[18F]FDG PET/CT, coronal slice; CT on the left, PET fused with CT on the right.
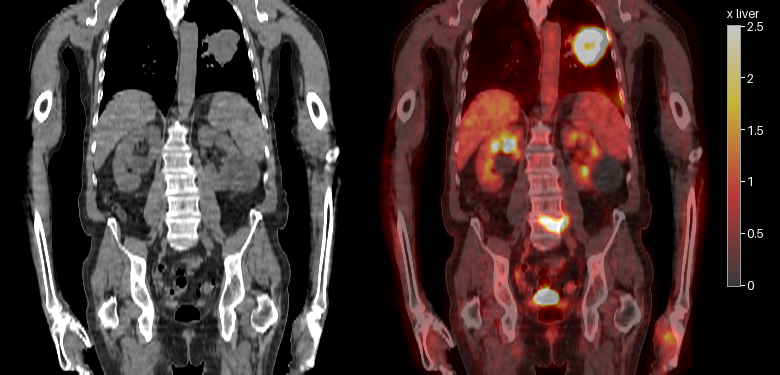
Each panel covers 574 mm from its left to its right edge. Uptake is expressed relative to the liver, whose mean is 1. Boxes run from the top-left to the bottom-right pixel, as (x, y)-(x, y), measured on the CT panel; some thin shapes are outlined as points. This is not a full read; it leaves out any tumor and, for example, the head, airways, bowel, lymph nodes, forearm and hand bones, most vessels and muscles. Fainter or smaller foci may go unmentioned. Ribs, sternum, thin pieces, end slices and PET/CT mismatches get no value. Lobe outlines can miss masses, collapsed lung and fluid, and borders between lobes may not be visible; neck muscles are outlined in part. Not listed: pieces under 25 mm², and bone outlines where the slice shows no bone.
The plane lies in the back part of the trunk.
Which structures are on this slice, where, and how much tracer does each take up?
Left kidney (197, 125)-(242, 190): mean uptake 0.8 times the liver's. The right kidney is at (112, 125)-(160, 193), mean uptake 1.2 times the liver's. Liver, (95, 91)-(155, 168), here 1.1 times the whole liver's mean. Left lower lobe, (196, 47)-(260, 115) and (185, 0)-(237, 55), mean uptake 0.5 times the liver's away from the focus. The right lower lobe is at (100, 19)-(176, 115), mean uptake 0.3 times the liver's. Right middle lobe: (105, 53)-(118, 65). Right upper lobe, (107, 0)-(166, 55), mean uptake 0.2 times the liver's. Spleen, (208, 94)-(263, 158), mean uptake 0.8 times the liver's. Aorta, (178, 22)-(197, 118), mean uptake 0.8 times the liver's. Left iliac vein: (199, 231)-(213, 249). Right iliac vein at (161, 237)-(165, 246). The left gluteus maximus is at (230, 344)-(253, 374), mean uptake 0.2 times the liver's. The right gluteus maximus is at (120, 341)-(156, 374), mean uptake 0.3 times the liver's. Left gluteus medius (248, 222)-(278, 293): mean uptake 0.3 times the liver's. Right gluteus medius, (92, 228)-(120, 302), mean uptake 0.3 times the liver's. Left gluteus minimus at (241, 256)-(255, 290). The right gluteus minimus is at (122, 256)-(129, 286). Left psoas outline (194, 153) (196, 153) (202, 174) (214, 194) (219, 212) (219, 236) (215, 236) (214, 233) (208, 230) (203, 218) (201, 187) (197, 183) (197, 169) (193, 161): mean uptake 0.3 times the liver's. The left iliopsoas is at (223, 228)-(247, 255), mean uptake 0.3 times the liver's. Right psoas (146, 162)-(166, 233): mean uptake 0.3 times the liver's. Right iliopsoas, (126, 237)-(145, 255), mean uptake 0.4 times the liver's. The left ilium, acetabulum and ischium are at outline (251, 209) (260, 212) (261, 218) (256, 222) (255, 230) (251, 234) (249, 243) (243, 250) (240, 259) (244, 291) (243, 299) (233, 306) (235, 316) (233, 330) (231, 331) (230, 340) (224, 340) (224, 337) (221, 336) (222, 325) (219, 306) (221, 294) (226, 283) (225, 259) (227, 256) (232, 256) (233, 253) (241, 250) (246, 243) (251, 227), mean uptake 0.4 times the liver's. Right ilium and ischium, outline (108, 219) (114, 219) (120, 246) (126, 247) (130, 253) (134, 253) (135, 256) (140, 256) (143, 259) (145, 266) (143, 283) (153, 306) (150, 340) (145, 340) (144, 334) (139, 330) (138, 319) (142, 315) (142, 309) (132, 299) (131, 259) (118, 246) (113, 231) (109, 227), mean uptake 0.5 times the liver's. Sacrum: (173, 244)-(185, 249). Left femur (251, 297)-(277, 333): mean uptake 0.2 times the liver's. The right femur is at (98, 300)-(118, 327), mean uptake 0.2 times the liver's. The left humerus is at (307, 94)-(326, 130) and (327, 150)-(334, 161), mean uptake 0.3 times the liver's. The right humerus is at (34, 91)-(51, 121), mean uptake 0.2 times the liver's. The left scapula is at (255, 0)-(267, 21). Right scapula at (86, 0)-(99, 24). Vertebrae (parts of 7 levels), (167, 0)-(183, 15) and (168, 16)-(181, 24) and (164, 128)-(187, 149) and (163, 153)-(192, 171) and (166, 175)-(196, 193) and (167, 197)-(199, 215) and (166, 219)-(199, 240), mean uptake 0.6 times the liver's away from the focus. Right ribs at (162, 0)-(165, 5) and (109, 9)-(116, 21) and (103, 31)-(108, 43) and (100, 53)-(104, 61) and (99, 72)-(103, 80) and (97, 91)-(102, 102) and (93, 112)-(96, 124) and (91, 141)-(95, 152) and (93, 175)-(96, 183). Left ribs at (185, 0)-(188, 5) and (233, 6)-(241, 21) and (244, 28)-(248, 40) and (249, 50)-(252, 61) and (253, 69)-(257, 80) and (256, 91)-(261, 102) and (262, 116)-(267, 127) and (265, 147)-(268, 155) and (264, 175)-(267, 183).
Increased uptake in or close to the left kidney lies at (219, 169)-(223, 174); peak uptake 2.4 times the liver's mean. On PET there is increased uptake at (129, 141)-(135, 149) and (139, 137)-(151, 152), in or next to the right kidney (brightest of these: peak above 2.5 times the liver's mean, the top of the scale).
An area of increased uptake lies in the left lung field, in or next to the left lower lobe, covering (209, 25)-(246, 65); peak above 2.5 times the liver's mean, the top of the scale. Focal uptake at the edge of the spine, at (178, 216)-(203, 230): peak above 2.5 times the liver's mean, the top of the scale. There is a focus of increased uptake at the edge of the left lower lobe (peak uptake 1.5 times the liver's mean), at (256, 97)-(257, 102). At the edge of a vertebra, degenerative change or muscle can take up FDG; infection, inflammation or a tumor can look the same.
There is increased uptake at (171, 287)-(195, 305) (peak above 2.5 times the liver's mean, the top of the scale).